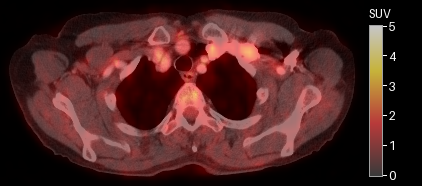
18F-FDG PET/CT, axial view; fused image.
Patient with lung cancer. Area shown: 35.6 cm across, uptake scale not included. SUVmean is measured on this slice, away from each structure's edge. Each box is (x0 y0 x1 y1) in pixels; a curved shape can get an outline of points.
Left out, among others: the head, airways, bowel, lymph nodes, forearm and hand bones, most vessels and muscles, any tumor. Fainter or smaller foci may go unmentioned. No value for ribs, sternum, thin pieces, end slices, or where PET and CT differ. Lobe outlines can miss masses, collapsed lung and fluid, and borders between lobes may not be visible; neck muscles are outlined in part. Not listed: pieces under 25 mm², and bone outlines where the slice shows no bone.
Lower neck and top of the chest.
Left upper lobe (197 53 254 118): SUVmean 0.7. The right upper lobe is at (117 58 182 128), SUVmean 0.6. Left deep back muscles (197 127 222 148): SUVmean 0.9. The right deep back muscles are at (161 129 188 151), SUVmean 0.9. The left clavicle is at (203 24 228 43), SUVmean 0.8. Right clavicle (147 27 169 44): SUVmean 1.0. The left scapula is at outline 305,87 316,93 319,91 320,100 301,116 292,152 281,155 285,136 278,131 253,142 256,136 282,122 296,103 304,104 309,100 305,100 306,96 310,97, SUVmean 0.9. Right scapula outline 58,93 69,99 86,130 119,143 125,141 129,152 99,138 92,143 95,159 85,158 82,140 70,117 53,104: SUVmean 1.0. Vertebrae (parts of two levels) (174 82 203 108) and outline 198,109 202,109 222,128 215,131 205,123 200,123 194,129 180,125 164,134 164,129 174,120 178,110 182,110 180,114 186,123 194,126 200,112: SUVmean 2.1. Right ribs: (120 58 139 78) and (106 95 114 109) and (151 111 172 132) and (118 124 145 135). Left ribs at (237 58 254 75) and (257 89 267 103) and outline 207,107 232,121 242,121 252,116 259,116 259,118 245,128 231,128 223,125 212,116.